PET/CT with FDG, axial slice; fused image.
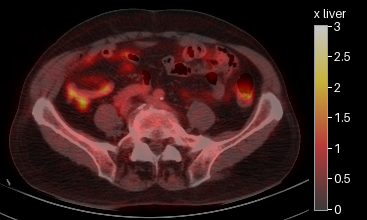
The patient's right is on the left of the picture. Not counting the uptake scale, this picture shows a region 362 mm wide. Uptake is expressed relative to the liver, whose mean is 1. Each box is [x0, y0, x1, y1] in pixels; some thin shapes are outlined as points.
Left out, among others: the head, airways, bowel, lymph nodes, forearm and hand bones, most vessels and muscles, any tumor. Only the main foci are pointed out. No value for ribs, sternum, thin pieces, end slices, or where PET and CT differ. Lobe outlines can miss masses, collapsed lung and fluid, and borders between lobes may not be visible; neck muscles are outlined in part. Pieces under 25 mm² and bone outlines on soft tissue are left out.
Pelvic level.
[{"structure": "left common iliac artery", "location": "[153, 89, 164, 99]"}, {"structure": "right iliac artery", "location": "[117, 84, 142, 103]"}, {"structure": "left common iliac vein", "location": "[144, 95, 167, 108]"}, {"structure": "right common iliac vein", "location": "[121, 101, 131, 114]"}, {"structure": "left deep back muscles", "location": "[162, 164, 185, 189]", "uptake": "mean uptake 0.3 times the liver's"}, {"structure": "right deep back muscles", "location": "[117, 161, 151, 190]", "uptake": "mean uptake 0.3 times the liver's"}, {"structure": "left gluteus medius", "location": "outline 269,124 272,127 268,136 255,150 227,169 214,170 214,164 220,156", "uptake": "mean uptake 0.3 times the liver's"}, {"structure": "right gluteus medius", "location": "outline 42,127 83,151 94,167 90,169 53,148 41,135", "uptake": "mean uptake 0.4 times the liver's"}, {"structure": "left psoas", "location": "[186, 103, 212, 128]", "uptake": "mean uptake 0.4 times the liver's"}, {"structure": "left iliacus", "location": "[214, 131, 235, 140]"}, {"structure": "right psoas", "location": "[95, 106, 120, 133]", "uptake": "mean uptake 0.5 times the liver's"}, {"structure": "left ilium", "location": "outline 267,94 273,95 278,101 280,118 273,119 218,154 210,166 209,177 191,185 189,167 207,141 221,142 239,134 251,122 260,100", "uptake": "mean uptake 0.5 times the liver's"}, {"structure": "right ilium", "location": "outline 40,99 48,101 57,116 72,131 104,145 115,166 112,181 99,175 98,167 87,152 35,119 32,111", "uptake": "mean uptake 0.6 times the liver's"}, {"structure": "sacrum", "location": "[189, 136, 206, 151] and [106, 145, 115, 151]"}, {"structure": "vertebra", "location": "[118, 108, 192, 165]", "uptake": "mean uptake 0.7 times the liver's"}]